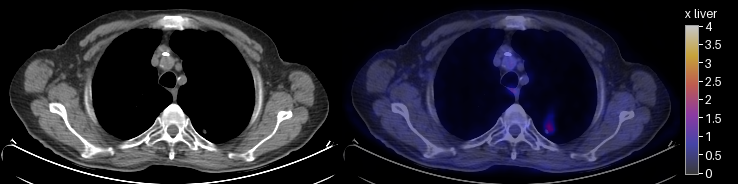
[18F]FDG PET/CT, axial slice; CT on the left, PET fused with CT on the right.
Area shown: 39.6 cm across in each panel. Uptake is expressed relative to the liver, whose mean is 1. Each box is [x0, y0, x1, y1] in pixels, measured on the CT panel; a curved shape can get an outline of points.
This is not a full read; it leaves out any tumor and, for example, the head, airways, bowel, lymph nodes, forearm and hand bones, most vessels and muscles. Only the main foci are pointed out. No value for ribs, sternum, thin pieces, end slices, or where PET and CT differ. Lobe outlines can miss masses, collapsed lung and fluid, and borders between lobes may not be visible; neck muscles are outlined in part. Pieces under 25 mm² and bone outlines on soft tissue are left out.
The slice passes through the chest.
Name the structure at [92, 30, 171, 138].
Right upper lobe, mean uptake 0.2 times the liver's.
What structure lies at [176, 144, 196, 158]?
Left deep back muscles.
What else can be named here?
Sternum: [160, 16, 186, 29]
Left ribs: [251, 88, 260, 122] and outline 188,122 196,134 200,138 211,143 216,150 210,150 197,143 195,137 187,129
Vertebrae (parts of two levels): [163, 104, 183, 117] and outline 183,120 183,129 192,138 195,149 181,140 160,139 150,145 146,143 151,135 162,128 164,121 171,122 166,132 174,138 179,132 175,123 and [169, 141, 174, 158]
Left upper lobe: [170, 30, 254, 142]; mean uptake 0.1 times the liver's
Right scapula: outline 52,102 63,104 68,121 77,132 94,144 111,147 112,151 102,150 83,156 82,142 68,128 64,119 50,110
Left scapula: outline 280,111 290,111 291,115 283,119 273,134 255,149 254,157 251,160 241,155 229,154 241,154 267,137 273,131
Right ribs: [86, 95, 95, 121] and outline 158,119 159,125 149,132 145,140 133,146 122,147 130,139 141,134 143,134 144,139
Right deep back muscles: [145, 142, 167, 156]
There is a focus of increased uptake in the left lung field, in or next to the left upper lobe (peak uptake 1.7 times the liver's mean), at [205, 124, 210, 130].